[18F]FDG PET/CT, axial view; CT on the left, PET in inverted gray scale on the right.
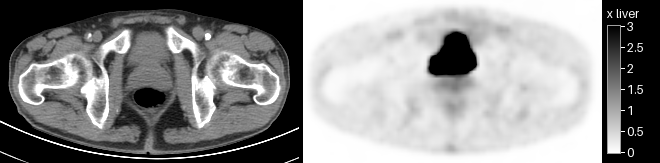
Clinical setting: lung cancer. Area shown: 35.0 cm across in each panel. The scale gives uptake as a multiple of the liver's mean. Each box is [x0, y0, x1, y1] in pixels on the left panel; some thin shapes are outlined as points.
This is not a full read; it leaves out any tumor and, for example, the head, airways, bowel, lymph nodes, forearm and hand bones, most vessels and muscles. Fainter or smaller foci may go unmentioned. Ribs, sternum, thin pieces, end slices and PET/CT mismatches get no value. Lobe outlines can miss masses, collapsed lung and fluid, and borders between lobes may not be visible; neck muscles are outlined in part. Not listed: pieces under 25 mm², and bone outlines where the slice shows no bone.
Pelvic level.
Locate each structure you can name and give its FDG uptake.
Outlined structures:
- Urinary bladder: [128, 32, 169, 65]; peak over 3 x liver, where the scale ends
- Left femoral artery: [205, 32, 210, 39]
- Right femoral artery: [85, 33, 91, 40]
- Left femoral vein: [192, 27, 203, 39]
- Right femoral vein: [92, 31, 101, 41]
- Left gluteus maximus: [166, 106, 270, 143]; mean uptake 0.4 times the liver's
- Right gluteus maximus: outline 46,103 55,103 66,108 99,130 132,129 136,136 132,141 96,139 45,123 30,108; mean uptake 0.3 times the liver's
- Left iliopsoas: [214, 32, 241, 49]; mean uptake 0.5 times the liver's
- Right iliopsoas: [58, 36, 82, 49]; mean uptake 0.4 times the liver's
- Left ischium: [191, 62, 215, 127]; mean uptake 0.4 times the liver's
- Left superior pubic ramus: [170, 29, 197, 56]; mean uptake 0.7 times the liver's
- Right ischium: [82, 63, 108, 127]; mean uptake 0.3 times the liver's
- Right superior pubic ramus: [99, 31, 128, 59]; mean uptake 0.4 times the liver's
- Left femur: [206, 50, 279, 104]; mean uptake 0.2 times the liver's
- Right femur: [18, 53, 92, 104]; mean uptake 0.1 times the liver's
Increased uptake in or close to the urinary bladder lies at [125, 31, 173, 76]; peak over 3 x liver, where the scale ends.